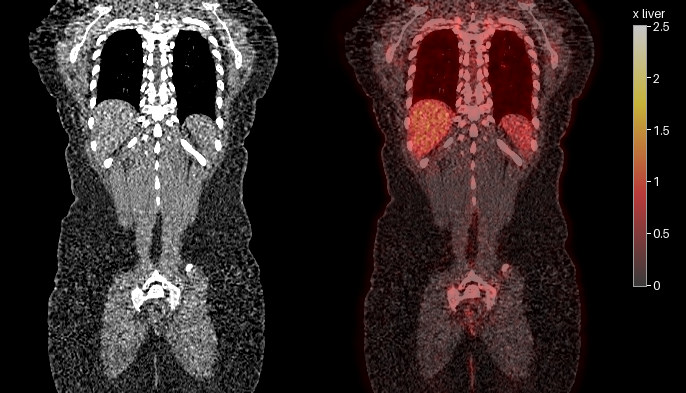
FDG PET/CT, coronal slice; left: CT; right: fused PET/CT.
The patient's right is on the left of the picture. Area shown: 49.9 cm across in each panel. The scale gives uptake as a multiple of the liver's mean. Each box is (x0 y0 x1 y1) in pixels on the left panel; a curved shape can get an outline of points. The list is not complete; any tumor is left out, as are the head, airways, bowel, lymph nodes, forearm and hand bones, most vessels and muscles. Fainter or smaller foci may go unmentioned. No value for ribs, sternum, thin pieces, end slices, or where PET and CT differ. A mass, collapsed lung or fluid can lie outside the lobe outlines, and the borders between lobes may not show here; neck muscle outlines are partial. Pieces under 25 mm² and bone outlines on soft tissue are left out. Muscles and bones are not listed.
The plane lies in the back part of the trunk.
[{"structure": "liver", "location": "(94 101 134 157)", "uptake": "mean uptake on this slice 1.0 times the whole liver's mean"}, {"structure": "lower lobe of the left lung", "location": "(172 32 216 122)", "uptake": "about 0.4 x liver"}, {"structure": "lower lobe of the right lung", "location": "(96 40 141 110)", "uptake": "about 0.4 x liver"}, {"structure": "upper lobe of the right lung", "location": "(105 31 139 46)"}, {"structure": "spleen", "location": "(186 116 214 159)", "uptake": "about 0.8 x liver"}]